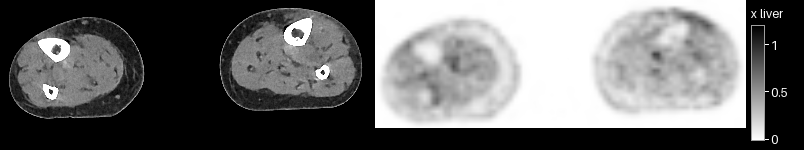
[18F]FDG PET/CT, transverse slice; left: CT; right: PET, darker meaning more uptake.
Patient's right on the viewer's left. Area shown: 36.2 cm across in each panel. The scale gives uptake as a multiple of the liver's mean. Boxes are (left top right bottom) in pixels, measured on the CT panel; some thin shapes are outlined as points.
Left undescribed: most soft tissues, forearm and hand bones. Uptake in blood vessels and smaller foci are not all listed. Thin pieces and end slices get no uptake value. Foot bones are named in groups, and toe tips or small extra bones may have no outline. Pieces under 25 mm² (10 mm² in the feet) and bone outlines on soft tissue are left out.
The slice passes through the lower legs.
Left fibula at (315 64 330 78). Right fibula at (42 84 58 98). Left tibia, (283 18 313 46), mean uptake 0.1 times the liver's. Right tibia (39 36 70 61): mean uptake 0.1 times the liver's.